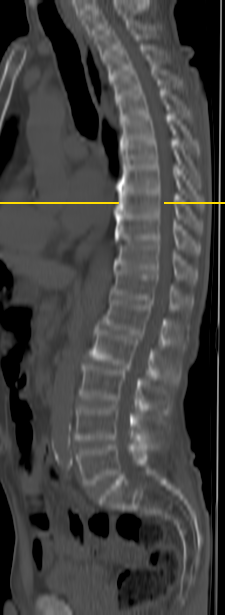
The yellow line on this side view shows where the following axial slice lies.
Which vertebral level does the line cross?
Level: T9.
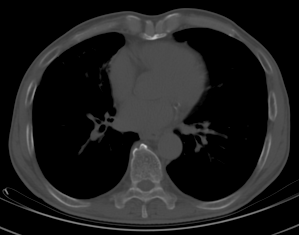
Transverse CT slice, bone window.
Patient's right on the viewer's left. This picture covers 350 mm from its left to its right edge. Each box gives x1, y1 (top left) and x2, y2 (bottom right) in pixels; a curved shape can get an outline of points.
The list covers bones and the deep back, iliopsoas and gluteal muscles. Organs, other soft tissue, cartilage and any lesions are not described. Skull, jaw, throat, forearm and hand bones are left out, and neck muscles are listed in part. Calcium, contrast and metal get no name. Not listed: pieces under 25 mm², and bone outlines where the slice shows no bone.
Part of T8: x1=142 y1=205 x2=146 y2=217. T9 vertebra at x1=113 y1=149 x2=175 y2=208. Left 5th rib at x1=231 y1=31 x2=240 y2=38. The left 6th rib is at x1=258 y1=56 x2=271 y2=74. Left 7th rib at x1=268 y1=94 x2=276 y2=120. Left 8th rib: x1=257 y1=138 x2=270 y2=171. Left 9th rib: x1=196 y1=196 x2=235 y2=209. Right 6th rib: x1=40 y1=46 x2=61 y2=65. The right 7th rib is at x1=25 y1=82 x2=35 y2=105. Right 8th rib: x1=27 y1=126 x2=33 y2=155. Right 9th rib at outline 49,185 67,197 90,204 80,207 68,206 51,194 48,189. Sternum at x1=140 y1=20 x2=164 y2=39. Left deep back muscles at x1=148 y1=202 x2=189 y2=218. The right deep back muscles are at x1=102 y1=201 x2=140 y2=217.